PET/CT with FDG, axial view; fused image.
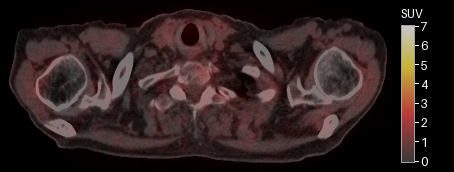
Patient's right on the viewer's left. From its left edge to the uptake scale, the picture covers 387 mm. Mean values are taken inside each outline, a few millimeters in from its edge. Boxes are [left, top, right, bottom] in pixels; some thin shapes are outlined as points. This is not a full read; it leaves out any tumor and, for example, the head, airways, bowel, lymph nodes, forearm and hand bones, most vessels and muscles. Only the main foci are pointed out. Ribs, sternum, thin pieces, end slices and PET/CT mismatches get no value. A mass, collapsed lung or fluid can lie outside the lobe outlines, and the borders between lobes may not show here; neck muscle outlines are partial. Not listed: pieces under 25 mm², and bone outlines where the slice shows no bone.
The slice passes through the thoracic inlet.
| Structure | Location | Uptake |
|---|---|---|
| left lobe of the thyroid | [206, 28, 214, 45] | - |
| right lobe of the thyroid | [164, 33, 175, 50] | - |
| left paraspinal muscles | [201, 106, 229, 134] | mean SUV 0.4 |
| right paraspinal muscles | [161, 106, 188, 133] | mean SUV 0.4 |
| left clavicle | [253, 41, 274, 73] | mean SUV 0.2 |
| right clavicle | [110, 53, 132, 104] | mean SUV 0.3 |
| left humerus | [314, 47, 362, 101] | mean SUV 0.2 |
| right humerus | [36, 55, 86, 110] | mean SUV 0.2 |
| left scapula | [288, 80, 332, 105] and [319, 115, 339, 137] | mean SUV 0.4 |
| right scapula | [76, 82, 110, 110] and [46, 119, 74, 136] | mean SUV 0.4 |
| vertebrae (parts of two levels) | [178, 61, 209, 83] and [170, 86, 185, 99] and [175, 86, 185, 96] and outline 209,86 225,98 225,103 204,103 202,107 197,109 194,116 192,106 196,106 200,102 201,95 and [155, 97, 173, 110] | mean SUV 0.8 |
| right rib | [140, 70, 172, 88] | - |
| left ribs | [243, 66, 259, 76] and [219, 88, 236, 97] and [258, 91, 274, 100] | - |